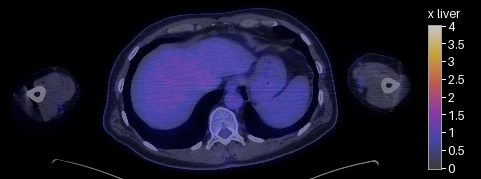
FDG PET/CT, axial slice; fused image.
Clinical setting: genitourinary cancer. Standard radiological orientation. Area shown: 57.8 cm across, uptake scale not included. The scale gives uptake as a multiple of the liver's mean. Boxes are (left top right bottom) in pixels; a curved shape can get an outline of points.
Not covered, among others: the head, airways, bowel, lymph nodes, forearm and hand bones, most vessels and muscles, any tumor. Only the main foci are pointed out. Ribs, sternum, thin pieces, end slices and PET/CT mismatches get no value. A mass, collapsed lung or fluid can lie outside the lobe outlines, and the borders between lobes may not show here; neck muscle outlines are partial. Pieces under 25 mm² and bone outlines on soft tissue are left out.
Lower chest and upper abdomen.
| Structure | Location | Uptake |
|---|---|---|
| liver | (132 39 252 126) | mean uptake on this slice 0.9 times the whole liver's mean |
| left lower lobe | outline 296,41 301,41 306,45 316,69 316,105 307,121 297,130 279,137 255,137 246,129 243,121 245,100 241,92 241,84 243,84 247,102 258,119 268,127 287,127 298,120 310,104 313,75 306,59 292,47 291,45 | mean uptake 0.2 times the liver's |
| right lower lobe | outline 145,46 154,49 142,57 134,71 130,84 130,99 133,111 150,127 174,127 189,115 202,96 212,90 220,91 218,100 207,113 204,133 196,143 165,149 144,139 130,123 122,94 123,87 133,57 | mean uptake 0.2 times the liver's |
| right middle lobe | (148 38 182 48) | - |
| left upper lobe | (273 27 295 39) | - |
| spleen | (256 76 307 126) | mean uptake 0.8 times the liver's |
| stomach | (251 57 284 100) | mean uptake 0.8 times the liver's |
| aorta | (224 93 242 109) | mean uptake 0.9 times the liver's |
| inferior vena cava | (198 82 215 92) | - |
| left deep back muscles | (230 143 273 157) | mean uptake 0.3 times the liver's |
| right deep back muscles | (188 144 223 161) | mean uptake 0.3 times the liver's |
| left humerus | (381 77 399 93) | mean uptake 0.1 times the liver's |
| right humerus | (27 86 45 101) | mean uptake 0.1 times the liver's |
| vertebra | (206 107 244 149) | mean uptake 0.7 times the liver's |
| right ribs | (129 47 138 59) and (119 78 123 92) and (122 111 128 125) and (143 141 156 150) and (191 142 201 149) | - |
| left ribs | (301 33 309 43) and (315 61 321 72) and (319 90 322 104) and (298 123 309 134) and (248 135 263 141) | - |